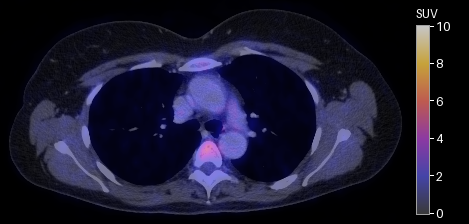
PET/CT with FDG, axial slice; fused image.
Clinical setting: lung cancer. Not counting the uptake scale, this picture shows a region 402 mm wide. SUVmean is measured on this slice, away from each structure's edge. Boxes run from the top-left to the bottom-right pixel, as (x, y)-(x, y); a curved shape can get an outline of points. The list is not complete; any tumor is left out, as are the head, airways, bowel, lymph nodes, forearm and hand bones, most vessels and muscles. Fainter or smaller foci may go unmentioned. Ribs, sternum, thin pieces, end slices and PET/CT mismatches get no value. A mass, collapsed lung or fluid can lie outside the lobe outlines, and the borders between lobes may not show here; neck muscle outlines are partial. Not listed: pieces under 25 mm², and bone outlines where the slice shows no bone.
Chest.
Anatomy and uptake:
Lower lobe of the left lung: (232, 150)-(298, 180); mean SUV 0.5
Lower lobe of the right lung: (105, 132)-(200, 183); mean SUV 0.5
Upper lobe of the left lung: (221, 55)-(314, 160); mean SUV 0.5
Upper lobe of the right lung: (89, 69)-(189, 162); mean SUV 0.5
Aorta: (189, 76)-(226, 112) and (219, 130)-(246, 159); mean SUV 1.8
Pulmonary artery: (227, 101)-(245, 128)
Left paraspinal muscles: (213, 183)-(241, 199); mean SUV 0.8
Right paraspinal muscles: (172, 183)-(205, 199); mean SUV 0.8
Left scapula: (303, 129)-(349, 185)
Right scapula: (55, 141)-(107, 191)
Sternum: (180, 58)-(219, 70)
Vertebra: (195, 141)-(221, 166) and outline (196, 170) (207, 177) (220, 170) (232, 175) (237, 183) (228, 179) (219, 180) (207, 194) (206, 187) (200, 182) (187, 179); mean SUV 3.3
Right ribs: (130, 61)-(155, 69) and (87, 86)-(100, 105) and (82, 127)-(89, 148) and (98, 163)-(120, 185)
Left ribs: (241, 47)-(263, 54) and (306, 81)-(317, 103) and (310, 129)-(320, 154) and (270, 177)-(294, 188)